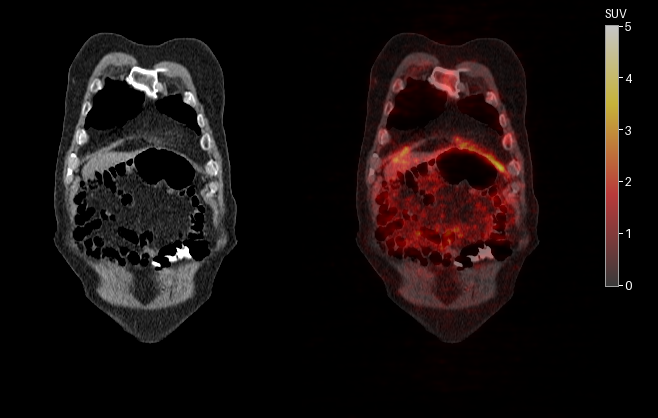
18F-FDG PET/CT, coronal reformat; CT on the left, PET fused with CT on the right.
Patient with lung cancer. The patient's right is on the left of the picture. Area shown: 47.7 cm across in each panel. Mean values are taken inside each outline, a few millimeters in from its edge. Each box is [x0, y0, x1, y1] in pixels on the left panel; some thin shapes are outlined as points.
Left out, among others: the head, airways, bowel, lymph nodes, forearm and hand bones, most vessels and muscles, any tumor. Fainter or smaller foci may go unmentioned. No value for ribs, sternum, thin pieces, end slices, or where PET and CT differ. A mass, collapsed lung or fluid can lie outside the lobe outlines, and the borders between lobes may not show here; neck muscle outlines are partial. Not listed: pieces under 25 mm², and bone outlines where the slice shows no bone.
The plane lies in the front part of the trunk.
On this slice:
Liver: outline 142,146 148,147 130,156 127,160 117,162 104,170 95,170 88,177 81,175 84,163 93,154 106,152 107,150 129,152; mean SUV 1.7
Middle lobe of the right lung: [84, 112, 135, 128]; mean SUV 0.1
Upper lobe of the left lung: [156, 96, 200, 132]
Upper lobe of the right lung: [87, 79, 144, 117]; mean SUV 0.2
Stomach with its contents: [124, 148, 195, 188]; mean SUV 0.4
Sternum: [129, 66, 157, 96]
Right ribs: [90, 81, 96, 89] and [82, 105, 89, 113] and [76, 131, 83, 141]
Left ribs: [191, 94, 193, 98] and [198, 114, 204, 125] and [202, 135, 209, 147] and [209, 159, 217, 170]